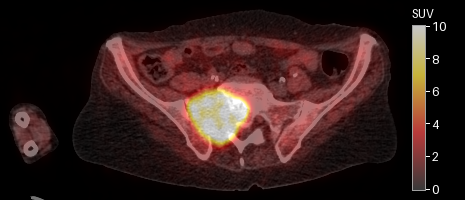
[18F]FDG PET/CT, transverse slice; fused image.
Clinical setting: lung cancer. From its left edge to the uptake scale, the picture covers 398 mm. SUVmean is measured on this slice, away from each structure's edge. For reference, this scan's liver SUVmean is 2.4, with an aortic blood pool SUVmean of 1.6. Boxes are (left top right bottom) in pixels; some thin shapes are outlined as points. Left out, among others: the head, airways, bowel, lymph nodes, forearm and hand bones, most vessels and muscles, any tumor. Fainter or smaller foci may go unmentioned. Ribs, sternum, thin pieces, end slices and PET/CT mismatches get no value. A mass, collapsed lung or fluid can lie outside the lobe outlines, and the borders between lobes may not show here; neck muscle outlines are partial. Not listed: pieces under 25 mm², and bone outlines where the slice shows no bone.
Pelvic level.
Outlined structures:
Right iliac artery: (207 69 217 79)
Left iliac vein: (270 83 286 96)
Right iliac vein: (203 77 212 86)
Left deep back muscles: (247 146 274 168); SUVmean 1.3
Right deep back muscles: (213 141 235 168); SUVmean 1.1
Left gluteus maximus: (301 131 337 156); SUVmean 0.9
Right gluteus maximus: (141 124 186 157); SUVmean 1.2
Left gluteus medius: outline 376,64 382,69 382,79 374,93 326,133 310,136 316,124 351,95; SUVmean 1.4
Right gluteus medius: outline 107,75 112,75 142,103 168,118 177,128 177,133 161,127 113,94 106,82; SUVmean 1.2
Right gluteus minimus: (118 74 128 86)
Left iliacus: outline 352,61 351,74 337,93 319,100 312,100 306,96 315,89 342,81; SUVmean 1.6
Left psoas: (287 71 309 91); SUVmean 2.0
Right iliopsoas: (141 72 200 99); SUVmean 2.1
Left ilium: outline 361,34 368,34 375,41 365,73 349,93 317,120 294,153 283,162 276,153 276,141 284,129 301,116 304,101 323,103 346,85 355,65; SUVmean 2.2
Right ilium: outline 115,37 120,37 132,71 150,94 163,101 183,101 189,120 211,141 211,151 206,159 198,157 187,145 183,132 160,108 133,90 122,77 115,57 106,45; SUVmean 2.0
Sacrum: (184 81 303 142) and outline 256,129 262,132 263,142 249,142 240,153 235,144 226,136 227,131 232,132 239,141 243,141; SUVmean 2.0 outside the focus
Increased uptake at the edge of the sacrum covers (186 86 250 147) (peak above SUV 10, the top of the scale).